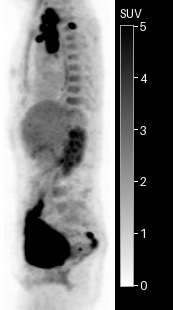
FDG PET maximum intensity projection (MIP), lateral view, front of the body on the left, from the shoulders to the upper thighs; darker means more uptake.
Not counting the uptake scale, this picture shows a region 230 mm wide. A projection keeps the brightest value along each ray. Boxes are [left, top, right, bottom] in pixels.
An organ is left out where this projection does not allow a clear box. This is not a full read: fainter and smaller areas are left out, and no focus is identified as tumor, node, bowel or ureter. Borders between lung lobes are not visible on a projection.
Liver, [17, 97, 78, 169], projected value about SUV 2.7. Urinary bladder [22, 216, 72, 270]: peak over SUV 5, where the scale ends. Kidney region, [53, 122, 87, 178], peak over SUV 5, where the scale ends.
An area of increased uptake lies at the level of the chest, covering [34, 6, 60, 54]; peak over SUV 5, where the scale ends. There is a focus of increased uptake at the level of the chest (peak over SUV 5, where the scale ends), at [67, 21, 76, 29].
Further areas of uptake project over the abdomen or pelvis at [24, 198, 44, 225] and [85, 231, 97, 249]; highest among them: peak over SUV 5, where the scale ends.